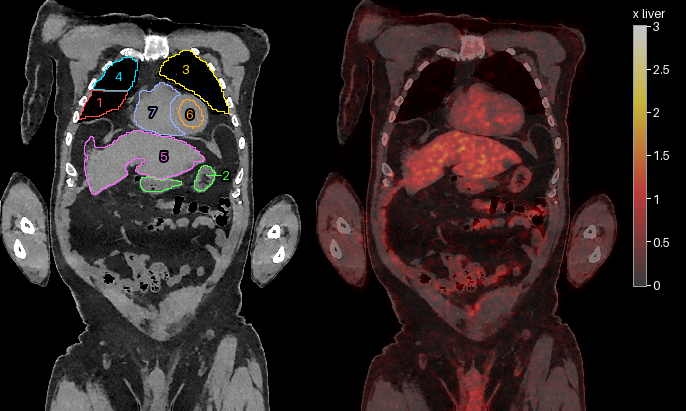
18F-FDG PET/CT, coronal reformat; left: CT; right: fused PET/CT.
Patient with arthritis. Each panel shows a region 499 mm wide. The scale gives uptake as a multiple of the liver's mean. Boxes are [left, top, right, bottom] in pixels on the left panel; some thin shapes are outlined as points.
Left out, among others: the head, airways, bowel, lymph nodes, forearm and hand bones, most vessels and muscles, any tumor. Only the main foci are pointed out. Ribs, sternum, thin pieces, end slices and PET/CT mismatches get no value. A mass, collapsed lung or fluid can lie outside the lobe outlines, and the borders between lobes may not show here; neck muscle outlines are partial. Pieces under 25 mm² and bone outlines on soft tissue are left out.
The plane lies in the front part of the trunk.
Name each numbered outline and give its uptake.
1: right middle lobe, mean uptake 0.1 times the liver's
2: stomach, mean uptake 0.5 times the liver's
3: left upper lobe, mean uptake 0.1 times the liver's
4: right upper lobe, mean uptake 0.1 times the liver's
5: liver, here 1.0 times the whole liver's mean
6: left ventricle, mean uptake 0.6 times the liver's
7: right ventricle, mean uptake 0.7 times the liver's
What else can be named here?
Myocardium: [171, 92, 208, 134]; mean uptake 0.4 times the liver's
Portal and splenic vein: [133, 159, 141, 161]
Sternum: [143, 36, 168, 60]
Right ribs: [120, 49, 128, 54] and [102, 61, 111, 70] and [88, 79, 95, 88] and [79, 96, 86, 104] and [73, 111, 79, 121] and [65, 132, 70, 144] and [65, 164, 75, 175] and [66, 180, 71, 185]
Left ribs: [190, 47, 198, 54] and [207, 62, 213, 70] and [218, 77, 224, 88] and [226, 97, 231, 106] and [232, 115, 237, 125] and [239, 137, 243, 149] and [235, 169, 242, 183]